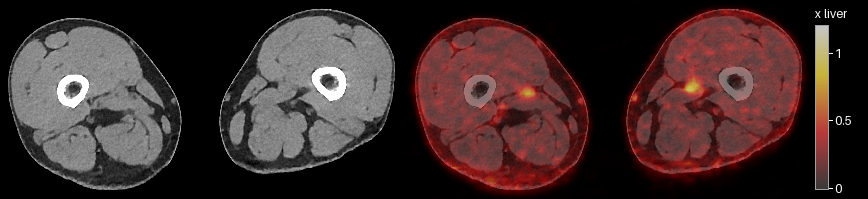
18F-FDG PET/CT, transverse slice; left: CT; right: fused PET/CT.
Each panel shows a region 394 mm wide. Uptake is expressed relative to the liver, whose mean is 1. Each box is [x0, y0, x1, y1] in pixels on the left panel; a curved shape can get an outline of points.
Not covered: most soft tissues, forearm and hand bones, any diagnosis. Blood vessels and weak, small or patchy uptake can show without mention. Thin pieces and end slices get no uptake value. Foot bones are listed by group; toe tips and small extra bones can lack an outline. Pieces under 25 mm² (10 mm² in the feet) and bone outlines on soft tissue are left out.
Thighs.
Anatomy and uptake:
- Left femur: [313, 65, 347, 99]; mean uptake 0.1 times the liver's
- Right femur: [56, 73, 89, 107]; mean uptake 0.1 times the liver's